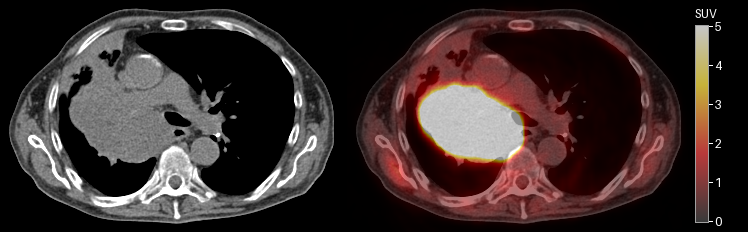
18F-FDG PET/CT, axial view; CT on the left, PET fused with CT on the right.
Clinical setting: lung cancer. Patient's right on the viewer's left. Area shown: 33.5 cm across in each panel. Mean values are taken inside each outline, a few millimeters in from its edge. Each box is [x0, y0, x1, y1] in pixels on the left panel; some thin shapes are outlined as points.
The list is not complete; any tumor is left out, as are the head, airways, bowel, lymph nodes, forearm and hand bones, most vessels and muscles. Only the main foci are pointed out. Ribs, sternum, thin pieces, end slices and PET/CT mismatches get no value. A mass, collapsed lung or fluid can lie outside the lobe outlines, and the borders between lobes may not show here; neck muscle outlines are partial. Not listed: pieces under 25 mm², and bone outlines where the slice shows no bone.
The slice passes through the chest.
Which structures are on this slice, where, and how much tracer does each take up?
Left lower lobe [201, 129, 285, 193]: SUVmean 0.3. Right lower lobe outline 65,122 83,133 89,147 87,150 93,149 96,156 108,165 109,171 115,165 141,164 154,158 145,182 134,191 118,195 96,188 79,172 65,148 61,135 61,126: SUVmean 0.4. Left upper lobe, [139, 30, 294, 138], SUVmean 0.2. Right upper lobe at [127, 169, 135, 180]. Aorta [124, 55, 161, 88] and [190, 136, 218, 165]: SUVmean 0.9. Pulmonary artery, outline 170,72 185,79 189,95 202,110 220,116 221,125 217,132 199,128 171,101 142,106 133,100 136,93 157,86, SUVmean 1.0. Left deep back muscles, [181, 198, 212, 214], SUVmean 0.9. Right deep back muscles, [139, 196, 171, 214], SUVmean 0.7. Left scapula: [278, 136, 316, 185]. The right scapula is at outline 30,135 34,135 42,141 54,162 57,173 67,180 68,186 53,173 48,155 41,148 35,147 29,142. Sternum at [162, 20, 186, 29]. The vertebrae (parts of two levels) are at [142, 147, 208, 203] and [173, 199, 178, 217], SUVmean 1.0. Right ribs: [78, 30, 106, 52] and [49, 86, 57, 111] and [52, 132, 61, 152] and [67, 169, 81, 191] and outline 156,171 158,181 142,197 120,205 102,206 95,203 96,198 117,198 137,192. Left ribs at [239, 28, 254, 37] and [283, 58, 294, 74] and [295, 93, 302, 108] and [289, 124, 297, 145] and [193, 170, 200, 183] and [244, 170, 278, 200].
Increased uptake in the chest, right of the midline, next to the right lower lobe and the pulmonary artery covers [71, 82, 177, 162] (peak above SUV 5, the top of the scale).